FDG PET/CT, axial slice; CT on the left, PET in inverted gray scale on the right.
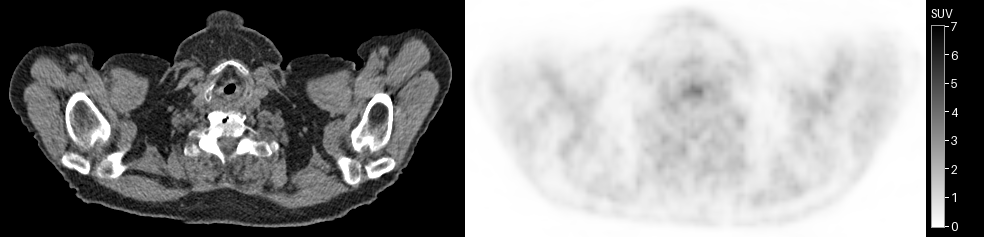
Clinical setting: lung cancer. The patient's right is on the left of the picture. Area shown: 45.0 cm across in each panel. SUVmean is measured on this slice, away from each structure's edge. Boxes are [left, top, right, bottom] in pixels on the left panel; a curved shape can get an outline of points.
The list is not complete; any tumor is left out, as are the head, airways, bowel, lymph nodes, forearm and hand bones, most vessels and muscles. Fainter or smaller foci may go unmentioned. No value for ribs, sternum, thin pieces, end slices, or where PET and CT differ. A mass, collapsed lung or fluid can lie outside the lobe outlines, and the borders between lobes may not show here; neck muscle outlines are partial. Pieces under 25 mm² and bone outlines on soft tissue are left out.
Lower neck.
[{"structure": "left deep back muscles (part)", "location": "[236, 156, 268, 189]", "uptake": "SUVmean 1.3"}, {"structure": "right deep back muscles (part)", "location": "[187, 155, 219, 186]", "uptake": "SUVmean 1.4"}, {"structure": "left clavicle", "location": "[336, 157, 359, 183]", "uptake": "SUVmean 0.7"}, {"structure": "right clavicle", "location": "[97, 151, 126, 177]", "uptake": "SUVmean 0.8"}, {"structure": "left humerus", "location": "[351, 93, 392, 154]", "uptake": "SUVmean 0.8"}, {"structure": "right humerus", "location": "[66, 92, 109, 151]", "uptake": "SUVmean 0.8"}, {"structure": "left scapula", "location": "[365, 154, 394, 178]", "uptake": "SUVmean 0.5"}, {"structure": "right scapula", "location": "[62, 149, 89, 173]", "uptake": "SUVmean 0.5"}, {"structure": "vertebrae (parts of two levels)", "location": "[189, 113, 248, 162] and [238, 140, 271, 155] and [184, 144, 199, 155] and [236, 147, 246, 152]", "uptake": "SUVmean 1.5"}, {"structure": "left rib", "location": "[271, 143, 277, 149]"}]
A focus of increased uptake lies in the lower neck, near the midline, in front of the spine, at [219, 84, 237, 96]; peak SUV 3.7 in this picture.